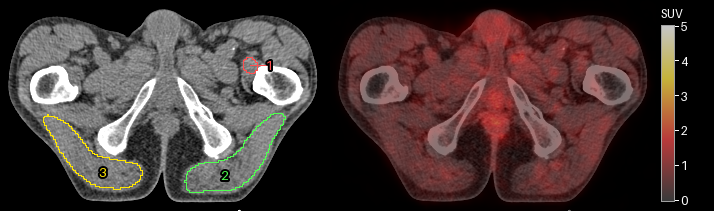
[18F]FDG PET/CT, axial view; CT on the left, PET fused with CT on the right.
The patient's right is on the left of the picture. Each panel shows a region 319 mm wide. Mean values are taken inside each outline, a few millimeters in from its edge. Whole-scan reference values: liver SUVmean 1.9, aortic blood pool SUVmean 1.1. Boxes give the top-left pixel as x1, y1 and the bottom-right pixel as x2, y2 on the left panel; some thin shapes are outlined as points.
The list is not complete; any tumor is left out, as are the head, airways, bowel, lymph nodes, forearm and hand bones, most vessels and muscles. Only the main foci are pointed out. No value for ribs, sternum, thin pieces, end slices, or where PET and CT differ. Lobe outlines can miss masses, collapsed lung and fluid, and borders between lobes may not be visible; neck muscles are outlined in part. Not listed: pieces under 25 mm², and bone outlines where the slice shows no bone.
The slice passes through the pelvis.
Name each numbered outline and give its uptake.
1: left iliopsoas
2: left gluteus maximus, SUVmean 0.7
3: right gluteus maximus, SUVmean 0.7
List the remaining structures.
Right iliopsoas: x1=72 y1=70 x2=78 y2=76
Left inferior pubic (ischiopubic) ramus and ischium: outline 176,77 191,86 214,121 222,125 231,137 226,149 215,158 204,150 206,143 190,118; SUVmean 0.5
Right inferior pubic (ischiopubic) ramus and ischium: outline 152,79 155,81 151,93 129,126 125,147 115,155 107,152 99,144 99,130 120,119 132,107 141,88; SUVmean 0.5
Left femur: x1=253 y1=65 x2=301 y2=104; SUVmean 0.4
Right femur: x1=30 y1=65 x2=77 y2=103; SUVmean 0.4